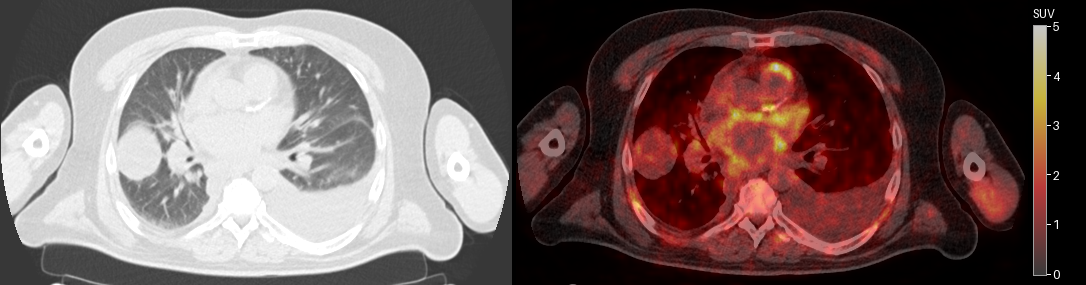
18F-FDG PET/CT, axial view (lung window); CT on the left, PET fused with CT on the right.
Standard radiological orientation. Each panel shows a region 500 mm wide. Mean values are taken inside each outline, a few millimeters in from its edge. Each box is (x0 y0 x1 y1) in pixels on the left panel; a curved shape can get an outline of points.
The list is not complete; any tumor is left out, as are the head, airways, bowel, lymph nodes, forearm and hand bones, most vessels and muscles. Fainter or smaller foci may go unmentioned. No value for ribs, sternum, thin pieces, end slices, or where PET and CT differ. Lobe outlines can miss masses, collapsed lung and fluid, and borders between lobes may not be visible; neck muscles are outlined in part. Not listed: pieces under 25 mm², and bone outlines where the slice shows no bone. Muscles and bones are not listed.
Thoracic level.
| Structure | Location | Uptake |
|---|---|---|
| left lower lobe | (280 120 374 191) | SUVmean about 0.9 |
| right lower lobe | (120 154 209 229) | SUVmean about 0.9 |
| right middle lobe | (118 62 199 153) | SUVmean about 0.7 |
| left upper lobe | (249 45 371 150) | SUVmean about 0.6 |
| right upper lobe | (155 48 223 70) | - |
| left atrium | (204 116 268 162) | SUVmean about 1.4 |
| right atrium | (192 74 214 105) | SUVmean about 1.6 |
| aorta | (214 80 245 108) and (252 163 279 190) | SUVmean about 1.3 |
| junction of the right ventricular outflow tract and the main pulmonary artery | (243 65 276 98) | SUVmean about 2.5 |
Focal uptake in the chest, right of the midline, next to a right rib and the right lower lobe, at (117 196 123 205): peak SUV 3.0 in this picture.